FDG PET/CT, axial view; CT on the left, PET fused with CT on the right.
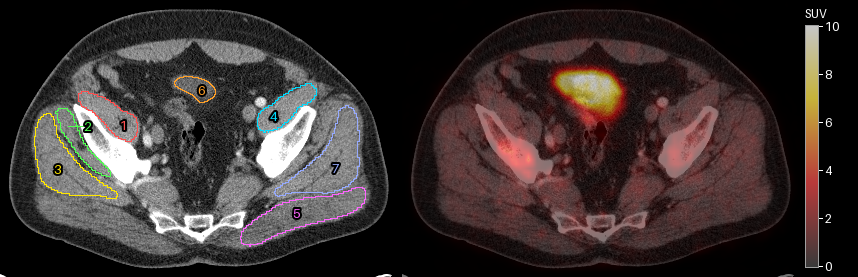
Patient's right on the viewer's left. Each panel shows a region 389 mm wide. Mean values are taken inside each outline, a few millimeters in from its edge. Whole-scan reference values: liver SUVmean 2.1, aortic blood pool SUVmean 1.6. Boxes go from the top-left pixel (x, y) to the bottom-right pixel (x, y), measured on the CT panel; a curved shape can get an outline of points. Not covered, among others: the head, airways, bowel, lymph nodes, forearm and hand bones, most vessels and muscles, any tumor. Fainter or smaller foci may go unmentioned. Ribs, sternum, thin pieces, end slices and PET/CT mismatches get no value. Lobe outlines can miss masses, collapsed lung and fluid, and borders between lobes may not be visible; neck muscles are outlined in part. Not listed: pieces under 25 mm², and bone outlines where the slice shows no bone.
Pelvic level.
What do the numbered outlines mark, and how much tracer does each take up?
1: right iliopsoas, SUVmean about 1.0
2: right gluteus minimus, SUVmean about 0.8
3: right gluteus medius, SUVmean about 0.9
4: left iliopsoas, SUVmean about 0.9
5: left gluteus maximus, SUVmean about 0.7
6: urinary bladder, peak over SUV 10, where the scale ends
7: left gluteus medius, SUVmean about 0.9
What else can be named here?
Left iliac artery: (255, 97) to (265, 106)
Right iliac artery: (143, 131) to (151, 146)
Left iliac vein: (243, 103) to (256, 121)
Right iliac vein: (152, 125) to (162, 142)
Right gluteus maximus: (35, 188) to (157, 250); SUVmean about 0.7
Left gluteus minimus: outline (326, 105) (336, 107) (337, 113) (331, 120) (322, 146) (301, 167) (289, 169) (311, 141) (318, 113); SUVmean about 0.8
Left ilium: (257, 107) to (314, 176); SUVmean about 1.7
Right ilium: outline (75, 103) (91, 111) (112, 136) (130, 143) (147, 172) (140, 170) (131, 182) (120, 181) (89, 147) (74, 110); SUVmean about 2.6
Sacrum: (151, 211) to (244, 241); SUVmean about 0.9
On PET there is increased uptake at (152, 69) to (220, 116), in or next to the urinary bladder (peak over SUV 10, where the scale ends).